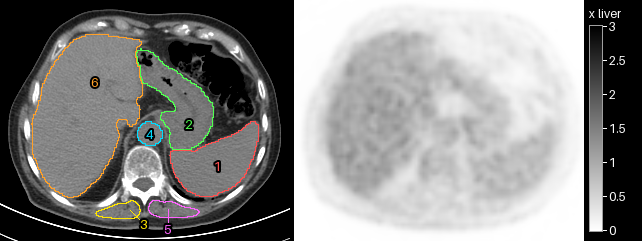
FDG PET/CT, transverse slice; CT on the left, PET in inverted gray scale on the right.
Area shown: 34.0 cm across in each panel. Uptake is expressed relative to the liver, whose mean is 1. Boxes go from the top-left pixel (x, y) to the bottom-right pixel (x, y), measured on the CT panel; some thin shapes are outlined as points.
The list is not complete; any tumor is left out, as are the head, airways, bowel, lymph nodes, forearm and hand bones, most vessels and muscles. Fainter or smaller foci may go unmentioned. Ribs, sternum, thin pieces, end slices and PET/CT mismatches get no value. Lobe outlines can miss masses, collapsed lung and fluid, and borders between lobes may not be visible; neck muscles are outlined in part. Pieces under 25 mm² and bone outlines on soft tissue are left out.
Abdominal level.
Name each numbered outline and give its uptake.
1: spleen, mean uptake 0.8 times the liver's
2: stomach, mean uptake 0.8 times the liver's
3: right deep back muscles, mean uptake 0.5 times the liver's
4: aorta, mean uptake 0.8 times the liver's
5: left deep back muscles, mean uptake 0.5 times the liver's
6: liver, mean uptake on this slice 1.0 times the whole liver's mean
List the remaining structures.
Inferior vena cava: (117, 120) to (126, 128)
Vertebra: (121, 146) to (165, 203); mean uptake 0.8 times the liver's
Right ribs: (53, 44) to (62, 57) and (33, 84) to (38, 102) and (25, 121) to (28, 138) and (28, 157) to (37, 176) and (99, 192) to (119, 206) and (52, 193) to (73, 206)
Left ribs: (234, 48) to (243, 60) and (258, 81) to (264, 98) and (262, 115) to (266, 130) and (256, 147) to (264, 165) and (166, 185) to (189, 203) and (219, 187) to (242, 202)